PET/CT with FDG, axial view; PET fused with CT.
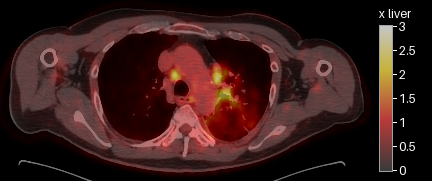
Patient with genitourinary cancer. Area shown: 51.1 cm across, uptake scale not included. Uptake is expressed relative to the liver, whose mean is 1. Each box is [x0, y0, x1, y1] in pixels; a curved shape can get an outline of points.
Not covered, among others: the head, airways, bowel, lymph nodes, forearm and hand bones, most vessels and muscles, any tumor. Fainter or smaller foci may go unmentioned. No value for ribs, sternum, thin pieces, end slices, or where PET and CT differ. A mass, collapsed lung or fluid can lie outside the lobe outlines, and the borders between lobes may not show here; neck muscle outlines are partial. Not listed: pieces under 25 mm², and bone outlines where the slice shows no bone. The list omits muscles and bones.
Thoracic level.
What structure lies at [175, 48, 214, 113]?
Aorta, mean uptake 0.9 times the liver's.
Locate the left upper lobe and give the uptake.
At [207, 39, 269, 130] and [205, 115, 217, 122]; mean uptake 0.4 times the liver's outside the foci.
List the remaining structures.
Left lower lobe: [209, 126, 245, 140]
Right lower lobe: [139, 129, 162, 139]
Right upper lobe: [98, 33, 175, 138]; mean uptake 0.2 times the liver's
There is a focus of increased uptake at the edge of the left upper lobe (peak uptake 2.6 times the liver's mean), at [212, 67, 228, 84]. A focus of increased uptake lies at the edge of the left upper lobe, at [216, 87, 239, 111]; peak uptake 2.6 times the liver's mean. Focal uptake in the chest, near the midline, next to the aorta, at [170, 69, 181, 80]: peak uptake 2.5 times the liver's mean. There is a focus of increased uptake in the chest, near the midline, next to the aorta (peak uptake 1.6 times the liver's mean), at [189, 97, 192, 101]. A focus of increased uptake lies at the edge of the left upper lobe, at [206, 118, 208, 123]; peak uptake 1.4 times the liver's mean.